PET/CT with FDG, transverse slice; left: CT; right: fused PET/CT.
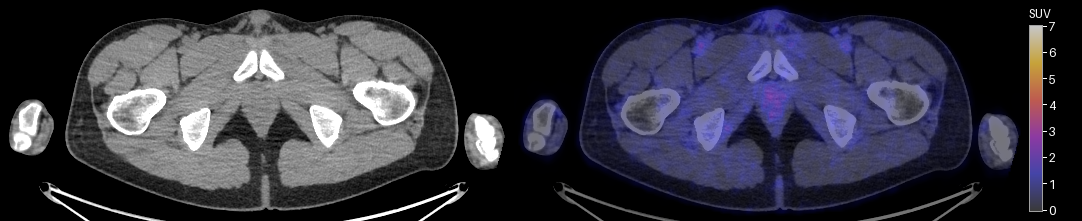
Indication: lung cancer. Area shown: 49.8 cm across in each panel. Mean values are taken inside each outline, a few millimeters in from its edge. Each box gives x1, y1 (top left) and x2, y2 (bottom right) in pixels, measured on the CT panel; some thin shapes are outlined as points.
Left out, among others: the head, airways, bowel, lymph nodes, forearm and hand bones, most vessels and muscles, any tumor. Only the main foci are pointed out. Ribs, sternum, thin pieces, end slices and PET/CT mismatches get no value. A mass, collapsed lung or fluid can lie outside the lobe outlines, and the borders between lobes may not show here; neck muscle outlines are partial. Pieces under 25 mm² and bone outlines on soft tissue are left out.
Pelvic level.
[{"structure": "left gluteus maximus", "location": "x1=281 y1=130 x2=413 y2=186", "uptake": "SUVmean about 0.5"}, {"structure": "right gluteus maximus", "location": "x1=108 y1=137 x2=246 y2=187", "uptake": "SUVmean about 0.6"}, {"structure": "left iliopsoas", "location": "x1=341 y1=45 x2=374 y2=75", "uptake": "SUVmean about 0.6"}, {"structure": "right iliopsoas", "location": "x1=143 y1=49 x2=177 y2=83", "uptake": "SUVmean about 0.6"}, {"structure": "left ischium", "location": "x1=310 y1=105 x2=341 y2=146", "uptake": "SUVmean about 1.0"}, {"structure": "left pubic body", "location": "x1=260 y1=49 x2=283 y2=81", "uptake": "SUVmean about 1.2"}, {"structure": "right ischium", "location": "x1=180 y1=108 x2=209 y2=149", "uptake": "SUVmean about 1.0"}, {"structure": "right pubic body", "location": "x1=234 y1=50 x2=256 y2=81", "uptake": "SUVmean about 1.1"}, {"structure": "left femur", "location": "x1=353 y1=81 x2=414 y2=125", "uptake": "SUVmean about 0.4"}, {"structure": "right femur", "location": "x1=107 y1=88 x2=165 y2=134", "uptake": "SUVmean about 0.3"}]